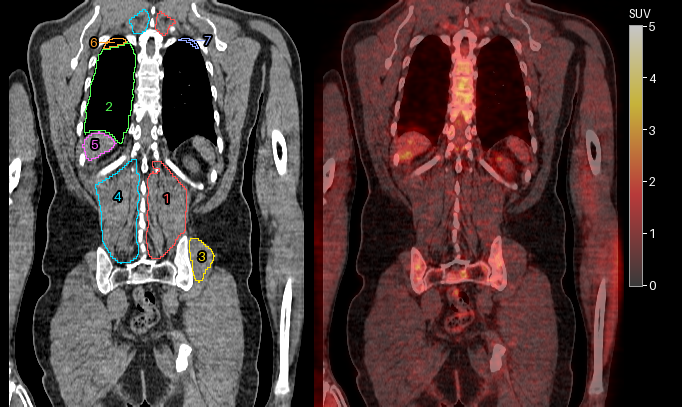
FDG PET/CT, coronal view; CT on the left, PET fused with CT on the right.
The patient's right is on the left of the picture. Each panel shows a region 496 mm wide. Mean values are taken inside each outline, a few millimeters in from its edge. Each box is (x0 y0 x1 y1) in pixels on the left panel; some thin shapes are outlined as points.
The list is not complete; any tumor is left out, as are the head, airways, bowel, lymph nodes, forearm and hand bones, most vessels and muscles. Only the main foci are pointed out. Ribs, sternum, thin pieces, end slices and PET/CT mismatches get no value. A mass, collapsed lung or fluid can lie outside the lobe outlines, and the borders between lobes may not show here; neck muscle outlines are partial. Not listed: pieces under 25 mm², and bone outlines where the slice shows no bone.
The plane lies in the back part of the trunk.
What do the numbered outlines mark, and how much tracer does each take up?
1: left deep back muscles, SUVmean about 0.7
2: right lower lobe, SUVmean about 0.5, well below the liver
3: left gluteus medius, SUVmean about 0.7
4: right deep back muscles, SUVmean about 0.6
5: liver, SUVmean about 1.9
6: right upper lobe
7: left upper lobe
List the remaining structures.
Left kidney: (185 156 197 172)
Left lower lobe: (162 41 216 149); SUVmean about 0.5, well below the liver
Spleen: (192 137 214 162); SUVmean about 1.3, below the liver
Left gluteus maximus: (185 268 240 406) and (157 349 170 372); SUVmean about 0.6
Right gluteus maximus: (53 264 130 406); SUVmean about 0.5
Right gluteus medius: (87 259 91 265)
Left ilium: (175 234 191 290); SUVmean about 1.7
Left ischium: (176 343 191 370); SUVmean about 0.8
Right ilium: (96 248 111 293); SUVmean about 1.7
Sacrum: (110 255 175 288); SUVmean about 1.3
Left humerus: (272 128 286 175); SUVmean about 0.4
Right humerus: (9 158 20 190); SUVmean about 0.7
Left scapula: outline 192,4 194,4 198,15 202,15 213,24 216,37 219,41 225,43 224,50 217,50 215,34 211,24 196,16 193,12
Right scapula: outline 96,6 98,8 97,14 82,34 82,52 78,54 76,65 72,68 71,60 81,48 81,34 86,24 91,20
Vertebrae (parts of 15 levels): (151 8 154 14) and (150 19 153 27) and (170 28 172 31) and (139 30 161 40) and (139 38 146 59) and (153 38 160 59) and (138 60 159 76) and (137 77 158 91) and (136 92 158 108) and (136 109 145 121) and (148 109 156 123) and (133 126 140 140) and (151 128 156 140) and (131 143 137 157) and (152 143 156 145) and (153 150 158 158) and (141 158 146 172) and (141 182 144 192) and (140 199 144 211) and (139 214 144 226) and (138 229 142 241) and (141 244 144 250); SUVmean about 2.3
Right ribs: (96 36 108 48) and (128 36 136 44) and (137 54 139 61) and (88 56 95 68) and (84 79 89 91) and (81 101 84 113) and (134 105 135 112) and (77 122 81 136) and (129 124 133 134) and (80 154 83 164) and outline 121,156 123,156 123,160 121,160 114,168 112,168 108,172 100,172 107,165 113,163
Left ribs: (163 38 174 46) and (196 39 206 52) and (159 54 161 63) and (206 62 211 76) and (160 71 162 78) and (211 86 215 100) and (214 111 217 125) and (157 126 161 134) and (217 139 222 151) and outline 166,159 169,159 170,162 177,167 179,172 183,174 190,182 196,186 198,184 202,184 202,187 194,187 189,181 180,177 170,166 168,166 and (211 169 215 181)